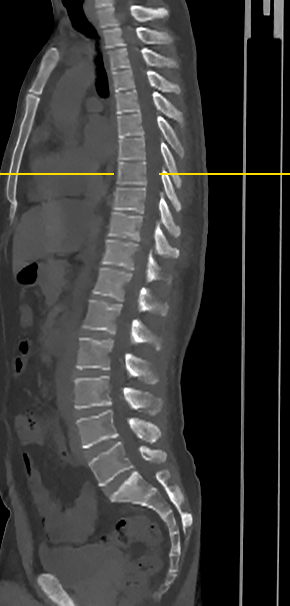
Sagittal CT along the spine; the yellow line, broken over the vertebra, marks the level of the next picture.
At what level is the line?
Level: T8.
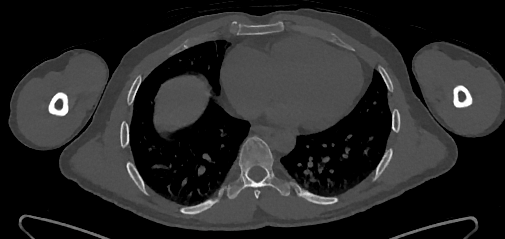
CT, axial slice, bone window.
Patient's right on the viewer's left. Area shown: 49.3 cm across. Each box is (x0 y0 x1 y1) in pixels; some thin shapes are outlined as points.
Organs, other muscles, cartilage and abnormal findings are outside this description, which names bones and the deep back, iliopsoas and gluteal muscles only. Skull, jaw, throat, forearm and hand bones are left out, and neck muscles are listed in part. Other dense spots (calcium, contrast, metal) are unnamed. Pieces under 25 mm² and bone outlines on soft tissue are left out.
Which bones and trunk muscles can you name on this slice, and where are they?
Part of T7 at (254 190 259 198). T8 vertebra: (228 137 290 198). Left 4th rib at (330 34 355 50). Left 5th rib: (379 66 392 93). The left 6th rib is at (391 109 400 133). Left 7th rib at (373 149 390 181). Left 8th rib at outline 290,182 311,194 337,198 338,201 330,204 308,201 296,194 294,188 288,184. Right 4th rib at (168 40 187 56). The right 5th rib is at (127 77 139 105). The right 6th rib is at (120 122 129 148). Right 7th rib at (127 163 149 196). Right 8th rib: outline 224,187 227,188 224,190 220,201 210,207 193,214 186,214 182,211 183,208 198,205 211,197 215,197 217,192. Sternum: (237 22 282 34). The left humerus is at (454 85 472 107). Right humerus: (48 91 69 116). The left deep back muscles are at (261 189 309 214). The right deep back muscles are at (214 189 253 216).